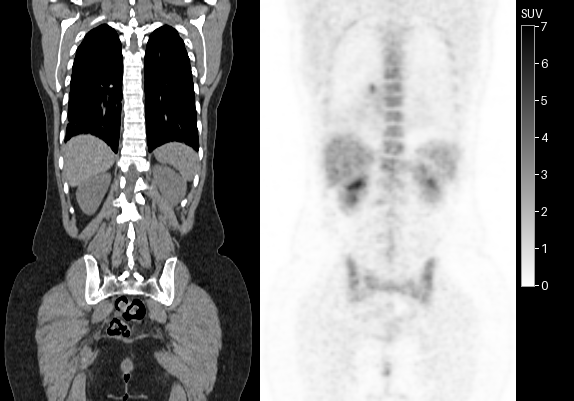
[18F]FDG PET/CT, coronal reformat; left: CT; right: PET, darker meaning more uptake.
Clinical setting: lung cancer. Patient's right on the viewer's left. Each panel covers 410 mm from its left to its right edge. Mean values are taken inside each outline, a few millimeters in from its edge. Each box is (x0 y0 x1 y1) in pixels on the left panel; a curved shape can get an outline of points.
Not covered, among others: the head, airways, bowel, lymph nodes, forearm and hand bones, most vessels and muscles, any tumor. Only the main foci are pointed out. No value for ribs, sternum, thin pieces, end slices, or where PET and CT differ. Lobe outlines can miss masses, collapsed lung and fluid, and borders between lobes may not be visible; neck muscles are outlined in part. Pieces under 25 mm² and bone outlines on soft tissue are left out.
The plane lies in the back part of the trunk.
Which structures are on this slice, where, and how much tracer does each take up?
[{"structure": "left kidney", "location": "(154 165 184 201)", "uptake": "mean SUV 2.5, similar to the liver"}, {"structure": "right kidney", "location": "(76 172 109 213)", "uptake": "mean SUV 3.1, above the liver"}, {"structure": "liver", "location": "(63 135 113 186)", "uptake": "mean SUV 2.4"}, {"structure": "lower lobe of the left lung", "location": "(144 34 198 151)", "uptake": "mean SUV 0.5, well below the liver"}, {"structure": "lower lobe of the right lung", "location": "(65 60 122 153) and (118 103 120 108)", "uptake": "mean SUV 0.7, well below the liver"}, {"structure": "middle lobe of the right lung", "location": "(69 92 78 100)"}, {"structure": "upper lobe of the left lung", "location": "(151 26 178 36)"}, {"structure": "upper lobe of the right lung", "location": "(70 24 121 91)", "uptake": "mean SUV 0.4, well below the liver"}, {"structure": "spleen", "location": "(154 142 196 179)", "uptake": "mean SUV 1.9, below the liver"}, {"structure": "left paraspinal muscles", "location": "(135 197 171 273) and (135 0 150 23)", "uptake": "mean SUV 0.6"}, {"structure": "right paraspinal muscles", "location": "(91 217 126 271) and (113 0 128 23)", "uptake": "mean SUV 0.6"}, {"structure": "left gluteus maximus", "location": "(161 285 217 400)", "uptake": "mean SUV 0.4"}, {"structure": "right gluteus maximus", "location": "(38 283 87 400)", "uptake": "mean SUV 0.4"}, {"structure": "left gluteus medius", "location": "(174 260 190 295)", "uptake": "mean SUV 0.5"}, {"structure": "right gluteus medius", "location": "(66 257 85 301)", "uptake": "mean SUV 0.5"}, {"structure": "left iliac bone", "location": "(159 257 175 304)", "uptake": "mean SUV 2.4"}, {"structure": "right iliac bone", "location": "(84 255 100 303)", "uptake": "mean SUV 2.1"}, {"structure": "sacrum", "location": "(99 272 160 301)", "uptake": "mean SUV 2.0"}, {"structure": "left clavicle", "location": "(185 0 190 1)"}, {"structure": "right clavicle", "location": "(71 0 81 5)"}, {"structure": "left scapula", "location": "outline 201,15 203,15 204,17 201,24 201,33 203,36 204,43 204,61 205,62 205,74 203,81 201,81 201,77 204,74 204,49 202,37 199,33 199,30 190,21 191,19 196,19 197,17 200,17 and (204 0 215 5)", "uptake": "mean SUV 0.9"}, {"structure": "right scapula", "location": "outline 63,17 75,18 64,30 61,37 59,63 56,69 56,80 59,84 57,91 55,69 57,66 and (49 0 59 1)", "uptake": "mean SUV 1.1"}, {"structure": "vertebrae (parts of 18 levels)", "location": "(129 0 134 5) and (130 9 133 16) and (129 19 136 25) and (117 22 150 36) and (124 36 129 44) and (138 36 141 46) and (124 52 140 65) and (123 67 140 80) and (123 81 141 93) and (124 94 142 108) and (124 109 143 121) and (123 124 144 138) and (121 141 144 155) and (120 156 145 170) and (120 176 123 186) and (135 178 148 190) and (112 193 137 220) and (138 193 143 203) and (116 215 119 222) and (127 223 134 241) and (126 242 132 256) and (128 255 133 267)", "uptake": "mean SUV 2.5"}, {"structure": "right ribs", "location": "(91 17 103 23) and (108 22 115 27) and (76 32 84 42) and (119 36 123 42) and (70 45 76 55) and (122 49 124 55) and (67 60 72 68) and (65 77 69 85) and (63 94 67 104) and (62 111 65 123) and (60 131 62 143) and (59 156 62 168) and (63 182 66 192) and (70 206 73 211)"}, {"structure": "left ribs", "location": "(150 22 161 29) and (175 24 186 35) and (143 36 147 42) and (183 39 191 48) and (141 49 143 57) and (188 52 193 61) and (191 67 196 76) and (194 84 198 93) and (195 101 198 111) and (197 122 200 134) and (199 148 201 158) and (144 163 148 170) and (194 174 196 185) and (181 199 186 205)"}]
On PET there is increased uptake at (169 180 171 185), in or next to the left kidney (SUV up to 4.2 here). On PET there is increased uptake at (87 180 102 190) and (93 197 94 200), in or next to the right kidney (brightest of these: SUV up to 5.9 here).